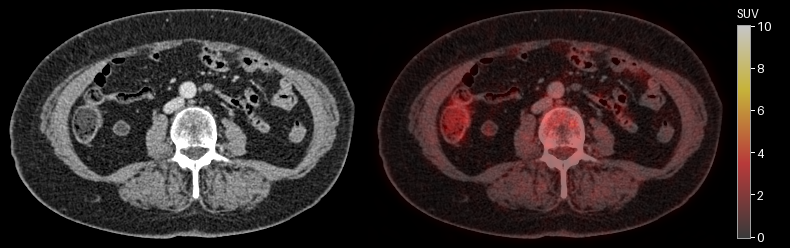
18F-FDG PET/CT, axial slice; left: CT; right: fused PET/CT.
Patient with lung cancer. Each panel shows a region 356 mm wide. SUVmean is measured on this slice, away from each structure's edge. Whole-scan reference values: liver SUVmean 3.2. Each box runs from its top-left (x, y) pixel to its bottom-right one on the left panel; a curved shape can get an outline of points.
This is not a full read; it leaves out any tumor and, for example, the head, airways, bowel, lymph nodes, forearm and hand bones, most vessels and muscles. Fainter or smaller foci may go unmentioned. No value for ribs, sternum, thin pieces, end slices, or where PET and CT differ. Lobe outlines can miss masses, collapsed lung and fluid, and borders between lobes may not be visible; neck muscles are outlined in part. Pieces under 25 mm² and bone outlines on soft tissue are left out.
The slice passes through the abdomen.
Aorta, (179, 82) to (195, 98), SUVmean 1.6, below the liver. The inferior vena cava is at (164, 97) to (183, 113). Left deep back muscles, (203, 166) to (265, 210), SUVmean 1.0. Right deep back muscles, (123, 168) to (189, 209), SUVmean 1.0. Left psoas (223, 120) to (245, 155): SUVmean 1.2. Right psoas (147, 116) to (166, 155): SUVmean 1.4. The vertebra is at outline (187, 108) (203, 109) (212, 117) (214, 152) (228, 160) (212, 158) (208, 164) (200, 166) (195, 198) (192, 171) (186, 165) (179, 165) (173, 157) (178, 153) (187, 159) (198, 160) (209, 153) (210, 148) (203, 145) (178, 148) (170, 136) (173, 120), SUVmean 2.4.